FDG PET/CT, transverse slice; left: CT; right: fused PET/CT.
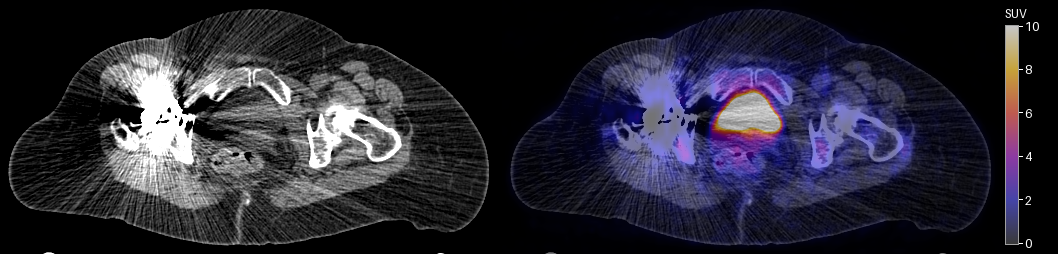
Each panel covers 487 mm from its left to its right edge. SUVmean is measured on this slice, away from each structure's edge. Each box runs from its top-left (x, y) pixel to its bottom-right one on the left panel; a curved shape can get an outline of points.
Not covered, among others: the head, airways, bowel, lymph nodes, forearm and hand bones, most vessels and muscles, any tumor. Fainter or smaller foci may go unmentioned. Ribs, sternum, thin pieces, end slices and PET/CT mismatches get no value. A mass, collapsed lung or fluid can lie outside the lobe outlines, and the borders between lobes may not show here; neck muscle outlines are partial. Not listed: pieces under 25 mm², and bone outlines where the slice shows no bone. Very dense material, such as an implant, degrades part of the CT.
Pelvic level.
Anatomy and uptake:
- Urinary bladder: (226, 97) to (276, 119) and (253, 133) to (258, 138); peak over SUV 10, where the scale ends
- Left femoral artery: (323, 75) to (329, 81)
- Left femoral vein: (310, 75) to (322, 89)
- Left gluteus maximus: (270, 165) to (394, 207); SUVmean about 0.8
- Right gluteus maximus: (107, 151) to (219, 207); SUVmean about 0.9
- Left iliopsoas: (335, 81) to (365, 106); SUVmean about 0.9
- Left acetabulum and ischium: (307, 122) to (340, 167); SUVmean about 2.2
- Left pubic bone: (253, 68) to (289, 104); SUVmean about 2.8
- Right hip bone: (149, 78) to (192, 164) and outline (238, 68) (249, 71) (246, 84) (233, 87) (220, 100) (203, 92) (188, 106) (184, 104) (190, 97) (189, 93) (200, 90) (224, 71); SUVmean about 2.0
- Left femur: (320, 104) to (401, 160); SUVmean about 1.3
- Right femur: (115, 91) to (182, 150); SUVmean about 0.8
Increased uptake in or close to the urinary bladder lies at (210, 87) to (280, 141); peak over SUV 10, where the scale ends.